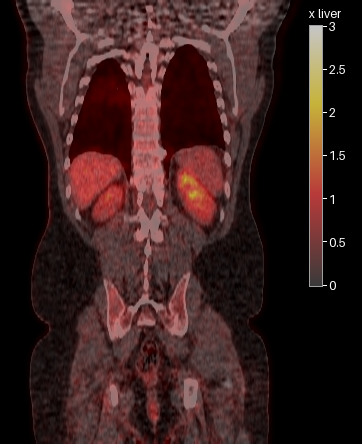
PET/CT with FDG, coronal view; PET fused with CT.
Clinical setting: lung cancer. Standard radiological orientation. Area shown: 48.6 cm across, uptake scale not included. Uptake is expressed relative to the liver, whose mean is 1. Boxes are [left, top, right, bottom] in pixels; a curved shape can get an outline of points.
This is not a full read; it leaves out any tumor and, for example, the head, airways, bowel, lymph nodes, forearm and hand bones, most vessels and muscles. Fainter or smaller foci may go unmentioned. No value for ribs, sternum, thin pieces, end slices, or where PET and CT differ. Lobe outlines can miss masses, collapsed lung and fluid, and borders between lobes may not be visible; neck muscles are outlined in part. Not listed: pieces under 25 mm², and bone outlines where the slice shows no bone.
The plane lies in the back part of the trunk.
[{"structure": "left kidney", "location": "[177, 172, 215, 224]", "uptake": "about 1.3 x liver"}, {"structure": "right kidney", "location": "[92, 188, 121, 218]", "uptake": "about 1.1 x liver"}, {"structure": "liver", "location": "[70, 153, 121, 208]", "uptake": "here 1.0 times the whole liver's mean"}, {"structure": "lower lobe of the left lung", "location": "[161, 53, 223, 171]", "uptake": "about 0.3 x liver"}, {"structure": "lower lobe of the right lung", "location": "[70, 72, 129, 177]", "uptake": "about 0.4 x liver"}, {"structure": "upper lobe of the left lung", "location": "outline 181,47 192,47 194,52 203,59 206,71 203,68 199,68 194,62 191,62 191,59 187,58 186,55 181,55 180,52 177,52"}, {"structure": "upper lobe of the right lung", "location": "[96, 63, 119, 74]"}, {"structure": "spleen", "location": "[175, 147, 222, 196]", "uptake": "about 0.7 x liver"}, {"structure": "left paraspinal muscles", "location": "[150, 231, 190, 299] and [153, 3, 173, 40]", "uptake": "about 0.2 x liver"}, {"structure": "right paraspinal muscles", "location": "[103, 228, 142, 302] and [125, 9, 146, 49]", "uptake": "about 0.3 x liver"}, {"structure": "left gluteus maximus", "location": "[193, 310, 235, 371] and [215, 406, 233, 440]", "uptake": "about 0.2 x liver"}, {"structure": "right gluteus maximus", "location": "[72, 306, 109, 443] and [122, 397, 130, 412]", "uptake": "about 0.3 x liver"}, {"structure": "left gluteus medius", "location": "[188, 278, 206, 321]", "uptake": "about 0.2 x liver"}, {"structure": "right gluteus medius", "location": "[94, 285, 104, 309]"}, {"structure": "left psoas muscle", "location": "[168, 200, 174, 212]"}, {"structure": "left iliac bone", "location": "[169, 272, 189, 334]", "uptake": "about 0.6 x liver"}, {"structure": "left ischium", "location": "[184, 378, 197, 409]", "uptake": "about 0.3 x liver"}, {"structure": "right iliac bone", "location": "[104, 278, 124, 337]", "uptake": "about 0.6 x liver"}, {"structure": "right ischium", "location": "[109, 385, 117, 405]"}, {"structure": "sacrum", "location": "outline 142,294 148,294 149,300 153,300 154,303 162,303 165,306 167,315 174,319 173,334 165,327 151,302 140,302 136,312 133,313 130,319 128,330 125,330 124,334 119,337 118,322 122,316 126,315 128,306 135,306 138,300 141,299 and [138, 316, 154, 324]", "uptake": "about 0.5 x liver"}, {"structure": "left femur", "location": "[225, 378, 230, 387]"}, {"structure": "left scapula", "location": "outline 236,0 255,0 255,2 250,8 246,9 244,18 241,19 238,27 233,28 228,38 230,52 233,56 235,75 236,112 233,112 235,105 234,81 231,59 227,55 226,44 222,37 216,37 215,33 207,33 204,28 205,25 211,31 222,31 223,28 226,28 237,12", "uptake": "about 0.3 x liver"}, {"structure": "right scapula", "location": "outline 52,0 71,0 72,21 81,34 96,34 97,31 102,31 101,37 95,37 94,40 86,37 77,47 74,55 71,56 66,80 63,84 63,112 59,112 62,81 76,38 72,28 66,24 60,9 52,5", "uptake": "about 0.5 x liver"}, {"structure": "vertebrae (parts of 17 levels)", "location": "[147, 6, 151, 12] and [148, 19, 151, 27] and [147, 31, 151, 40] and [160, 38, 169, 46] and [141, 44, 157, 52] and [127, 53, 145, 65] and [149, 53, 163, 65] and [136, 66, 142, 77] and [152, 66, 156, 83] and [135, 88, 156, 102] and [133, 103, 157, 118] and [133, 122, 158, 137] and [133, 138, 159, 152] and [133, 153, 161, 171] and [134, 172, 162, 190] and [155, 191, 162, 205] and [137, 194, 142, 205] and [125, 209, 167, 240] and [134, 228, 137, 240] and [158, 231, 162, 240] and [144, 241, 151, 255] and [144, 260, 147, 274] and [144, 278, 148, 290]", "uptake": "about 0.7 x liver"}, {"structure": "right ribs", "location": "[100, 38, 112, 46] and [107, 50, 126, 55] and [87, 56, 102, 68] and [122, 66, 132, 74] and [80, 78, 88, 87] and [128, 81, 135, 96] and [75, 97, 82, 105] and [131, 100, 134, 105] and [71, 116, 76, 124] and [67, 134, 71, 143] and [64, 156, 69, 168] and [130, 178, 132, 183] and [66, 184, 70, 196] and [75, 209, 80, 218]"}, {"structure": "left ribs", "location": "[170, 38, 209, 52] and [164, 53, 172, 58] and [207, 63, 216, 71] and [158, 69, 165, 77] and [214, 81, 220, 93] and [156, 81, 161, 96] and [217, 100, 223, 108] and [221, 113, 226, 124] and [224, 131, 229, 143] and [225, 153, 230, 165] and [226, 184, 229, 196] and [220, 209, 223, 221]"}]
Increased uptake in or close to the left kidney lies at [192, 194, 194, 196]; up to 2.1 x liver.